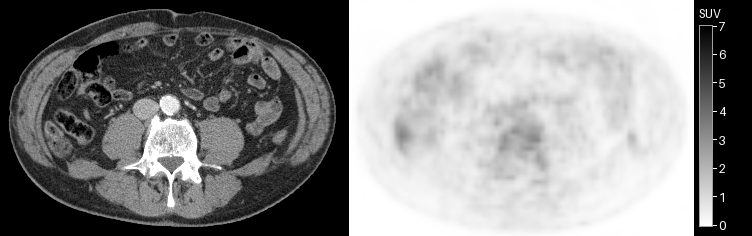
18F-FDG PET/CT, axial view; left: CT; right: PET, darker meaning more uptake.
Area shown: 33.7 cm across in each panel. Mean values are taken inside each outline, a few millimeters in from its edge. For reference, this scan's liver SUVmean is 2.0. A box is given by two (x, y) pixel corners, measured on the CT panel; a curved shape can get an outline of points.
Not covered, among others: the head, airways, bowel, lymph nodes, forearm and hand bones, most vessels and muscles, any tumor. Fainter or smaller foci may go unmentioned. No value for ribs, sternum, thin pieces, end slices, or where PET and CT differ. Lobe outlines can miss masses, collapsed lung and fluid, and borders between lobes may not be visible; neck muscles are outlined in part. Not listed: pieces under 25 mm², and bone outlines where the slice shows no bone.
Abdominal level.
| Structure | Location | Uptake |
|---|---|---|
| aorta | (160, 95)-(179, 114) | mean SUV 1.8, similar to the liver |
| IVC | (133, 98)-(158, 119) | mean SUV 1.5, below the liver |
| left paraspinal muscles | (179, 173)-(238, 216) | mean SUV 0.8 |
| right paraspinal muscles | (99, 173)-(165, 214) | mean SUV 0.7 |
| left psoas muscle | (199, 118)-(241, 162) | mean SUV 0.9 |
| right psoas muscle | (103, 113)-(142, 160) | mean SUV 0.9 |
| vertebrae (parts of two levels) | outline (156, 120) (159, 123) (166, 120) (187, 123) (195, 135) (199, 162) (221, 168) (199, 166) (199, 182) (184, 169) (179, 169) (173, 173) (170, 185) (168, 175) (161, 169) (153, 174) (143, 174) (139, 169) (125, 168) (142, 159) and (183, 172)-(187, 179) and (168, 187)-(173, 206) | mean SUV 2.3 |